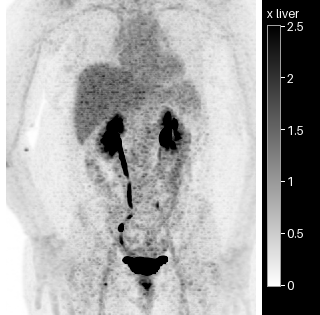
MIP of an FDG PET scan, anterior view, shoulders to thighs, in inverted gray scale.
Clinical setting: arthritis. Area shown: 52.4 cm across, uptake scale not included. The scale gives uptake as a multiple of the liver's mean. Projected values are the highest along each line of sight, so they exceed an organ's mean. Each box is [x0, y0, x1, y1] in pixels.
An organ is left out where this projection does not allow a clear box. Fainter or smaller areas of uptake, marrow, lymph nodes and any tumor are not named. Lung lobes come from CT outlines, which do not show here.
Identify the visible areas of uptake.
[{"structure": "heart", "location": "[116, 38, 186, 81]", "uptake": "peak uptake 1.6 times the liver's mean"}, {"structure": "spleen", "location": "[159, 72, 202, 108]", "uptake": "projected value about 0.9 x the liver's mean"}, {"structure": "left kidney", "location": "[155, 101, 189, 156]", "uptake": "peak above 2.5 times the liver's mean, the top of the scale"}, {"structure": "right kidney", "location": "[92, 101, 128, 163]", "uptake": "peak above 2.5 times the liver's mean, the top of the scale"}, {"structure": "urinary bladder", "location": "[122, 255, 168, 279]", "uptake": "peak above 2.5 times the liver's mean, the top of the scale"}]
Further areas of uptake project over the abdomen or pelvis at [126, 182, 132, 209], [139, 279, 152, 291], [117, 222, 124, 232] and [122, 255, 130, 262]; highest among them: peak above 2.5 times the liver's mean, the top of the scale.